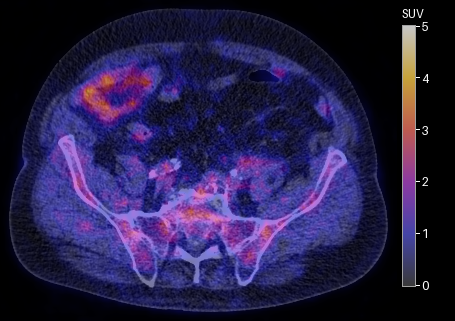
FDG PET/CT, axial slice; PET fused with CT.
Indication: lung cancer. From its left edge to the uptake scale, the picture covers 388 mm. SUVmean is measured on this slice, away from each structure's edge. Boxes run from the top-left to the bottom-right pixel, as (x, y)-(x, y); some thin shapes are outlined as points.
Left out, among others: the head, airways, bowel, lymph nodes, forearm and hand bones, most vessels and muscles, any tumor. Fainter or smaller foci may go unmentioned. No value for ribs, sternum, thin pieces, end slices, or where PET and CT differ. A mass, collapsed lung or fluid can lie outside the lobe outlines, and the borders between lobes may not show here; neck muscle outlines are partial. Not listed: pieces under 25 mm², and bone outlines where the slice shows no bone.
Pelvis.
| Structure | Location | Uptake |
|---|---|---|
| left iliac artery | (230, 157)-(262, 181) | - |
| right iliac artery | (149, 159)-(179, 178) | - |
| left iliac vein | (203, 171)-(237, 201) | mean SUV 1.6 |
| right iliac vein | (155, 177)-(165, 190) | - |
| left paraspinal muscles | (204, 263)-(229, 289) | mean SUV 0.7 |
| right paraspinal muscles | (161, 262)-(189, 287) | mean SUV 0.7 |
| left gluteus maximus | (261, 262)-(305, 282) | mean SUV 0.6 |
| right gluteus maximus | (58, 248)-(131, 284) | mean SUV 0.7 |
| left gluteus medius | (266, 174)-(359, 261) | mean SUV 0.9 |
| right gluteus medius | (33, 170)-(123, 258) | mean SUV 1.0 |
| right gluteus minimus | outline (56, 156) (62, 157) (72, 187) (91, 212) (73, 205) (59, 190) | mean SUV 1.0 |
| left iliopsoas muscle | (250, 154)-(325, 216) | mean SUV 1.0 |
| right iliopsoas muscle | (79, 153)-(145, 210) | mean SUV 1.1 |
| left iliac bone | outline (330, 146) (342, 151) (346, 161) (329, 180) (320, 201) (295, 216) (272, 236) (251, 281) (241, 286) (235, 275) (238, 251) (258, 230) (261, 219) (274, 220) (285, 216) (315, 190) | mean SUV 1.6 |
| right iliac bone | outline (67, 134) (74, 137) (75, 152) (89, 189) (116, 213) (131, 211) (132, 224) (142, 234) (157, 262) (152, 286) (141, 281) (133, 269) (130, 254) (112, 223) (76, 192) (69, 165) (58, 144) (58, 140) | mean SUV 1.6 |
| sacrum | (130, 190)-(260, 258) and outline (176, 247) (192, 257) (199, 257) (209, 248) (217, 247) (220, 258) (201, 259) (197, 267) (199, 275) (196, 278) (195, 265) (173, 255) | mean SUV 1.7 |